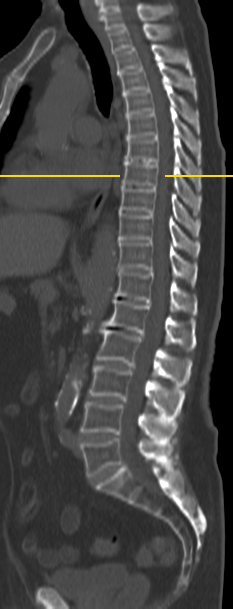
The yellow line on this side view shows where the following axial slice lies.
The line crosses the T8 vertebral body.
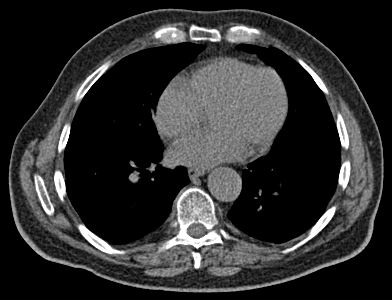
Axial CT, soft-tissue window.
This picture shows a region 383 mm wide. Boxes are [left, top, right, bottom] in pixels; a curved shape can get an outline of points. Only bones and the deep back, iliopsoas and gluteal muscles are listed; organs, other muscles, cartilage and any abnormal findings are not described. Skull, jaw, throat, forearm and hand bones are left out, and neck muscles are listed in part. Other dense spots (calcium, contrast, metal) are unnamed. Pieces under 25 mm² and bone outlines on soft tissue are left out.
Anatomy:
- Part of T7: [193, 252, 200, 268]
- T8 vertebra: [158, 189, 221, 251]
- Left 5th rib: [299, 61, 327, 92]
- Left 6th rib: [338, 116, 347, 148]
- Left 7th rib: [339, 162, 349, 189]
- Left 8th rib: outline 333,207 334,211 323,228 319,229 301,245 282,252 301,243 310,234 319,219
- Right 5th rib: [76, 64, 107, 100]
- Right 6th rib: [59, 126, 69, 152]
- Right 7th rib: [54, 172, 64, 200]
- Right 8th rib: outline 81,226 108,246 123,252 102,251 82,234
- Sternum: [189, 27, 221, 41]
- Right scapula: [35, 176, 53, 214]
- Left deep back muscles: [202, 246, 252, 268]
- Right deep back muscles: [141, 247, 190, 268]